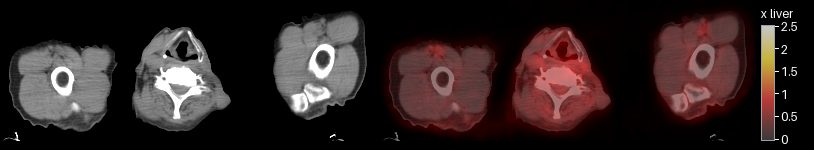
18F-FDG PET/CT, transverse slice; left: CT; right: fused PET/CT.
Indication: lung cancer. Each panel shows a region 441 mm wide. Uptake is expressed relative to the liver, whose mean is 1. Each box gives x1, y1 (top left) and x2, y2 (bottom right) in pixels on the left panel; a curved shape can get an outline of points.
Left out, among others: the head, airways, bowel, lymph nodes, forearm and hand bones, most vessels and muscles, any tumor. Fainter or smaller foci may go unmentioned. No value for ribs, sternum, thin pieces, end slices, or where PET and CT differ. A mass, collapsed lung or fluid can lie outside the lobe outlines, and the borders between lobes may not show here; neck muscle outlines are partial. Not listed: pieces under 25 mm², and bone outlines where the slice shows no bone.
Level of the lower cervical spine.
| Structure | Location | Uptake |
|---|---|---|
| left deep back muscles (part) | x1=183 y1=99 x2=203 y2=116 | mean uptake 0.6 times the liver's |
| right deep back muscles (part) | x1=152 y1=97 x2=168 y2=112 | - |
| left clavicle | x1=294 y1=94 x2=307 y2=109 | - |
| left humerus | x1=310 y1=43 x2=333 y2=77 | mean uptake 0.2 times the liver's |
| right humerus | x1=51 y1=66 x2=72 y2=94 | mean uptake 0.2 times the liver's |
| left scapula | x1=306 y1=84 x2=328 y2=101 | - |
| cervical vertebrae (parts of two levels) | outline 160,68 165,73 174,68 188,69 196,76 200,73 201,80 205,82 200,85 167,83 174,96 184,95 191,90 200,91 181,101 178,118 173,117 175,105 169,93 155,86 157,79 153,75 159,77 and x1=191 y1=85 x2=208 y2=91 | mean uptake 0.6 times the liver's |